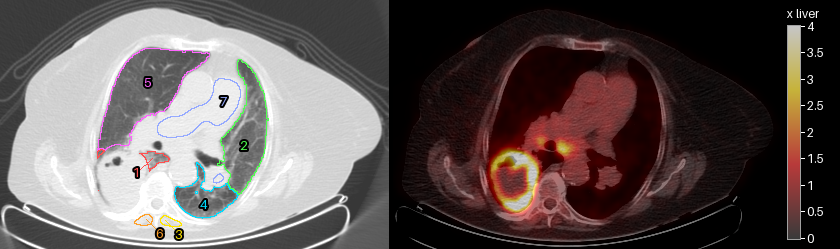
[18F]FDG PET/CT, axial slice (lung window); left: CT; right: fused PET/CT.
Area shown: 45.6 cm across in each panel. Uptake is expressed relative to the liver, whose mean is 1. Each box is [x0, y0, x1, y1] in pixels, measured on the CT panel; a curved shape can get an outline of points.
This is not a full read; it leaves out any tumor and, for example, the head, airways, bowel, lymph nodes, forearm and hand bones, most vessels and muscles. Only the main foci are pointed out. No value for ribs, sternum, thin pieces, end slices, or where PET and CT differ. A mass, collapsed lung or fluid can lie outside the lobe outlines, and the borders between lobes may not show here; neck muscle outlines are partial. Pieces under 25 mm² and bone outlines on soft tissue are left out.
Chest.
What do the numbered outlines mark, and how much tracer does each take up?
1: right lower lobe
2: left upper lobe, mean uptake 0.3 times the liver's
3: left deep back muscles
4: left lower lobe, mean uptake 0.3 times the liver's
5: right upper lobe, mean uptake 0.3 times the liver's
6: right deep back muscles
7: pulmonary artery, mean uptake 0.8 times the liver's
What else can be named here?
Aorta: [182, 71, 210, 102] and [169, 158, 196, 185]; mean uptake 0.8 times the liver's
Left scapula: [254, 159, 291, 195]
Right scapula: outline 54,157 57,160 56,169 64,184 79,197 69,193 62,187 57,174 51,166 51,159
Sternum: [179, 40, 211, 50]
Vertebrae (parts of two levels): outline 157,174 163,175 168,183 166,203 178,219 164,211 146,211 135,217 146,202 144,184 and [155, 214, 159, 224]
Right ribs: [103, 59, 124, 108] and [90, 132, 94, 155] and [87, 168, 93, 194] and outline 141,192 145,201 133,217 120,220 108,217 103,213 103,211 116,214 129,212 139,202
Left ribs: [264, 87, 272, 125] and [264, 144, 270, 164] and [240, 180, 257, 204] and outline 170,198 185,215 209,222 200,224 188,222 181,218 170,205
Increased uptake in the chest, right of the midline, next to a right rib and the right upper lobe covers [95, 146, 148, 213] (peak above 4 times the liver's mean, the top of the scale). Focal uptake in the chest, left of the midline, next to the right lower lobe and the pulmonary artery, at [162, 140, 184, 157]: peak uptake 3.5 times the liver's mean. There is a focus of increased uptake in the chest, near the midline, next to the right lower lobe (peak uptake 2.3 times the liver's mean), at [140, 134, 153, 148].